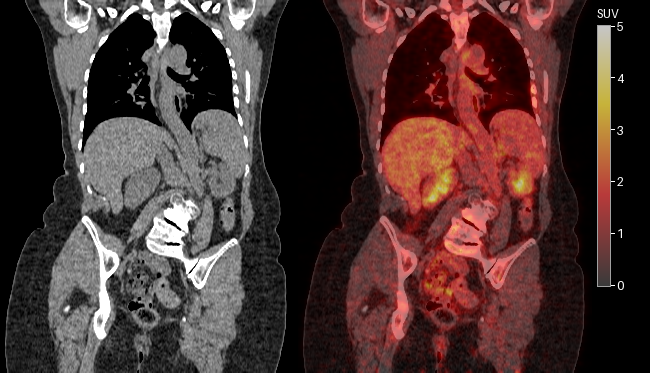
18F-FDG PET/CT, coronal slice; left: CT; right: fused PET/CT.
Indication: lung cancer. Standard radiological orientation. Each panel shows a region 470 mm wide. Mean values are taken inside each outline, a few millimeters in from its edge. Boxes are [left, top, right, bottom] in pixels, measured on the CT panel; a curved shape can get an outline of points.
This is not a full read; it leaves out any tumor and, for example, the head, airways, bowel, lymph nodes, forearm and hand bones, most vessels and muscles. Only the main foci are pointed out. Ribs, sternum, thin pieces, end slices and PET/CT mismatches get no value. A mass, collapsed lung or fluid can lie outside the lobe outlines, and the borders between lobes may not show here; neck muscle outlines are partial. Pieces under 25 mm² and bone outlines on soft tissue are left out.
The plane lies in the middle of the trunk.
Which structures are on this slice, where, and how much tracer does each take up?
Outlined structures:
Left adrenal: [201, 144, 202, 149]
Left kidney: [210, 163, 234, 196]; mean SUV 2.9
Right kidney: [124, 169, 158, 207]; mean SUV 2.9
Liver: [83, 116, 170, 215]; mean SUV 2.2
Lower lobe of the left lung: [181, 82, 236, 128]; mean SUV 0.8
Lower lobe of the right lung: [82, 84, 159, 145]; mean SUV 0.7
Upper lobe of the left lung: [168, 13, 230, 85]; mean SUV 0.6
Upper lobe of the right lung: [87, 15, 155, 91]; mean SUV 0.6
Spleen: [196, 109, 244, 177]; mean SUV 1.8
Stomach with its contents: [194, 118, 205, 130]
Aorta: outline 162,84 171,96 173,110 178,114 195,142 198,177 202,184 202,194 200,196 196,194 187,175 184,157 177,139 161,115 159,96 and [168, 47, 186, 66]; mean SUV 1.6
IVC: [157, 141, 181, 186]; mean SUV 1.4
Pulmonary artery: [177, 66, 188, 74]; mean SUV 1.9
Left gluteus maximus: [182, 287, 241, 372]; mean SUV 0.6
Right gluteus maximus: outline 54,274 61,279 59,291 62,299 56,309 56,314 61,322 61,335 67,341 71,341 78,349 78,359 69,370 63,370 59,363 60,345 62,343 57,335 51,305; mean SUV 0.6
Left gluteus medius: [204, 246, 241, 301]; mean SUV 0.7
Right gluteus medius: [55, 223, 90, 291]; mean SUV 0.6
Right gluteus minimus: [93, 257, 96, 273]
Left psoas muscle: [192, 201, 212, 246]; mean SUV 0.8
Left iliacus muscle: [203, 246, 218, 256]
Right psoas muscle: [130, 193, 167, 237]; mean SUV 0.9
Right iliacus muscle: [96, 227, 122, 252]; mean SUV 0.9
Left iliac bone: outline 231,238 235,238 236,243 229,246 214,261 202,286 196,288 192,279 187,276 188,274 199,259 211,257; mean SUV 1.6
Right iliac bone and ischium: outline 83,216 87,216 94,225 102,245 116,253 118,259 114,271 104,281 109,310 103,326 105,332 103,338 98,338 93,329 95,311 99,308 100,261 95,242 81,220; mean SUV 1.5
Sacrum: outline 147,240 153,240 161,246 165,244 167,246 181,246 181,256 187,261 192,259 195,259 195,261 187,271 183,260 176,256 167,256 166,254 154,252 147,246; mean SUV 2.1
Left clavicle: [201, 2, 210, 10]
Right clavicle: [107, 7, 116, 18]
Left humerus: [228, 0, 254, 20]; mean SUV 0.9
Right humerus: [64, 0, 90, 27]; mean SUV 0.9
Left scapula: [229, 13, 244, 29] and [245, 71, 249, 102] and [213, 4, 219, 12]; mean SUV 1.6
Right scapula: [77, 24, 87, 33] and [98, 7, 103, 16]
Vertebrae (parts of 7 levels): [142, 0, 147, 1] and [142, 0, 151, 10] and [165, 0, 178, 8] and [152, 13, 169, 29] and [156, 30, 169, 42] and [157, 41, 164, 46] and [164, 201, 192, 230] and [148, 217, 183, 243]; mean SUV 1.6
Right ribs: [121, 6, 137, 20] and [144, 15, 149, 20] and [98, 36, 106, 46] and [90, 54, 94, 63] and [84, 69, 87, 81] and [83, 88, 86, 98] and [83, 105, 86, 113] and [81, 122, 83, 130] and [79, 139, 81, 149] and [81, 163, 82, 171] and [87, 186, 90, 192]
Left ribs: [181, 0, 195, 12] and [171, 11, 178, 16] and [212, 30, 221, 38] and [226, 49, 230, 55] and [229, 60, 233, 66] and [231, 71, 235, 80] and [234, 84, 237, 93] and [234, 97, 238, 106] and [238, 114, 241, 125] and [243, 135, 247, 147] and [245, 165, 247, 175]
On PET there is increased uptake at [218, 180, 223, 186], in or next to the left kidney (SUV up to 4.5 here). On PET there is increased uptake at [131, 195, 136, 200], [139, 187, 142, 190] and [146, 178, 148, 181], in or next to the right kidney (brightest of these: SUV up to 4.5 here).